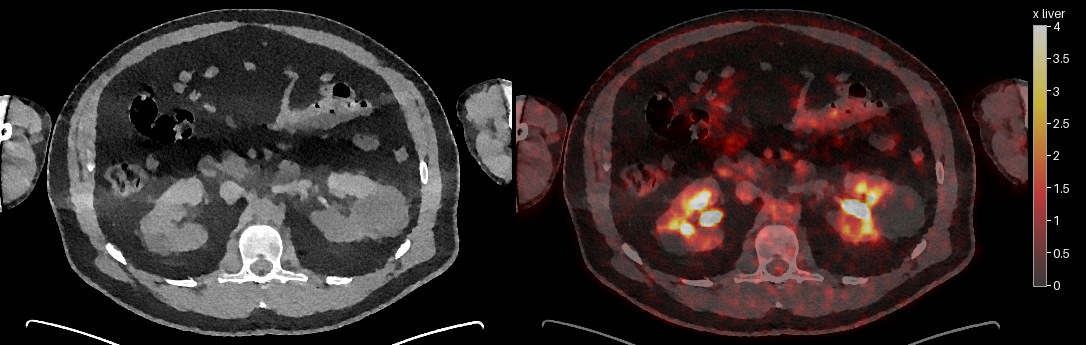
FDG PET/CT, transverse slice; left: CT; right: fused PET/CT.
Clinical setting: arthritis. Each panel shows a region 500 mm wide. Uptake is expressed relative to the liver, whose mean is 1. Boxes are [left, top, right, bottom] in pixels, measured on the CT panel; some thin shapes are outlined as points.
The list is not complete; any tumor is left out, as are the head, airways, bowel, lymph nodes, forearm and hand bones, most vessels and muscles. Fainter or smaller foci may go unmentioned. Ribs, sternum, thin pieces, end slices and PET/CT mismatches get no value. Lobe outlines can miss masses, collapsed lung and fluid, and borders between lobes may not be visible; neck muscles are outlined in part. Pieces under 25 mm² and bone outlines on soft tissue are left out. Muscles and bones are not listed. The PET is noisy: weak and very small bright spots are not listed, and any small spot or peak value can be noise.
The slice passes through the abdomen.
Structures:
Left kidney: [312, 173, 387, 241]; mean uptake 1.3 times the liver's
Right kidney: [140, 178, 206, 252]; mean uptake 1.7 times the liver's
Pancreas: [222, 152, 248, 177]; mean uptake 0.7 times the liver's
Aorta: [252, 198, 274, 220]; mean uptake 1.3 times the liver's
Inferior vena cava: [219, 181, 241, 200]; mean uptake 1.0 times the liver's
On PET there is increased uptake at [325, 181, 366, 237] and [327, 225, 333, 233], in or next to the left kidney (highest among them: peak over 4 x liver, where the scale ends). On PET there is increased uptake at [150, 189, 207, 237], in or next to the right kidney (peak over 4 x liver, where the scale ends).